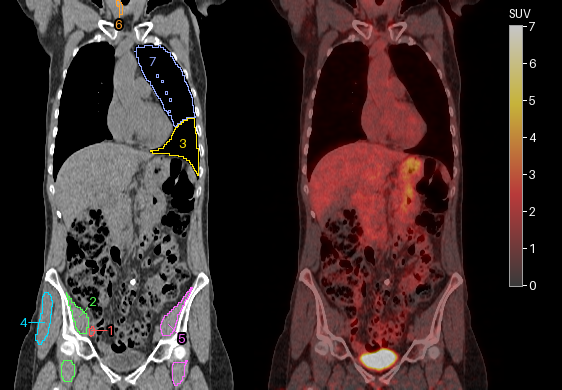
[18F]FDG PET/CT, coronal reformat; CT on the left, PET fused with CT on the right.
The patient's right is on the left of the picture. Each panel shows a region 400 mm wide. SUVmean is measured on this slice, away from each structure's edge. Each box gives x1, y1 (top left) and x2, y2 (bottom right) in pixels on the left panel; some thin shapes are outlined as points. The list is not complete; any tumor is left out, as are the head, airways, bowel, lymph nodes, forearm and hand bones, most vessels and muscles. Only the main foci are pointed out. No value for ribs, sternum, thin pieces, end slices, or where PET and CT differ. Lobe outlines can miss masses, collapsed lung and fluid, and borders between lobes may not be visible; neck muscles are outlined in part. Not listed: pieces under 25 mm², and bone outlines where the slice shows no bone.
The plane lies in the middle of the trunk.
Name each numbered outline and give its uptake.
1: right external iliac or femoral vein
2: right iliopsoas, SUVmean about 0.6
3: left lower lobe, SUVmean about 0.4
4: right gluteus medius, SUVmean about 0.7
5: left iliopsoas, SUVmean about 0.6
6: right thyroid lobe
7: left upper lobe, SUVmean about 0.4
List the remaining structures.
Urinary bladder: x1=104 y1=351 x2=143 y2=370; peak over SUV 7, where the scale ends
Gallbladder: x1=90 y1=202 x2=98 y2=207
Liver: x1=54 y1=142 x2=151 y2=226; SUVmean about 2.0
Right lower lobe: x1=53 y1=114 x2=111 y2=179; SUVmean about 0.4
Right middle lobe: x1=59 y1=92 x2=111 y2=128; SUVmean about 0.4
Right upper lobe: x1=62 y1=43 x2=113 y2=95; SUVmean about 0.4
Pancreas: x1=108 y1=195 x2=129 y2=222 and x1=136 y1=189 x2=146 y2=207; SUVmean about 2.2
Spleen: x1=186 y1=167 x2=193 y2=179
Stomach: x1=142 y1=157 x2=170 y2=224; SUVmean about 2.9
Left thyroid lobe: x1=123 y1=0 x2=132 y2=14
Myocardium: outline 145,101 151,101 162,107 171,120 173,128 170,138 160,147 148,147 145,145 139,140 134,128 135,116 147,141 159,142 166,136 168,124 164,114 155,108 147,108 143,104; SUVmean about 1.6
Right atrium: x1=105 y1=96 x2=133 y2=140; SUVmean about 1.5
Left ventricle: x1=134 y1=103 x2=167 y2=141; SUVmean about 1.7
Aorta: x1=114 y1=54 x2=140 y2=110 and x1=125 y1=242 x2=130 y2=248; SUVmean about 1.5
Left external iliac artery: x1=155 y1=324 x2=158 y2=329
Right iliac artery: x1=91 y1=319 x2=94 y2=325
Left external iliac or femoral vein: x1=153 y1=330 x2=159 y2=340
Portal and splenic vein: x1=113 y1=191 x2=119 y2=196
Pulmonary artery: x1=134 y1=77 x2=149 y2=96; SUVmean about 1.4
Left gluteus medius: x1=195 y1=289 x2=208 y2=344; SUVmean about 0.7
Left gluteus minimus: x1=188 y1=298 x2=198 y2=348; SUVmean about 0.7
Right gluteus minimus: x1=50 y1=287 x2=60 y2=335; SUVmean about 0.6
Left ilium, acetabulum and superior pubic ramus: outline 199,272 203,272 208,280 194,294 190,302 185,322 184,338 173,343 167,359 162,361 150,359 147,361 160,339 170,339 176,333 181,311 194,288; SUVmean about 1.0
Left pubic bone: outline 145,364 143,370 133,383 125,380 125,377 133,373 138,367 144,366; SUVmean about 1.2
Right ilium, acetabulum and superior pubic ramus: outline 49,268 55,270 58,284 67,300 69,314 76,333 80,336 88,337 96,354 88,359 78,355 75,345 62,335 61,296 56,287 48,280 45,280 46,272; SUVmean about 1.0
Right pubic bone: x1=101 y1=364 x2=119 y2=381
Left clavicle: x1=134 y1=22 x2=151 y2=40; SUVmean about 1.0
Right clavicle: x1=98 y1=21 x2=117 y2=38; SUVmean about 1.2
Left femur: x1=173 y1=345 x2=185 y2=359
Right femur: x1=61 y1=339 x2=74 y2=355 and x1=53 y1=386 x2=57 y2=389
Right ribs: x1=89 y1=34 x2=100 y2=42 and x1=73 y1=49 x2=77 y2=55 and x1=63 y1=69 x2=66 y2=78 and x1=57 y1=90 x2=60 y2=98 and x1=54 y1=111 x2=57 y2=117 and x1=53 y1=127 x2=56 y2=136 and x1=50 y1=144 x2=53 y2=155 and x1=48 y1=165 x2=52 y2=173 and x1=50 y1=186 x2=53 y2=192 and x1=57 y1=210 x2=59 y2=216
Left ribs: x1=171 y1=52 x2=176 y2=59 and x1=183 y1=69 x2=186 y2=78 and x1=191 y1=88 x2=195 y2=96 and x1=195 y1=107 x2=198 y2=115 and x1=196 y1=126 x2=199 y2=136 and x1=199 y1=144 x2=202 y2=155 and x1=199 y1=167 x2=201 y2=175 and x1=197 y1=186 x2=199 y2=194